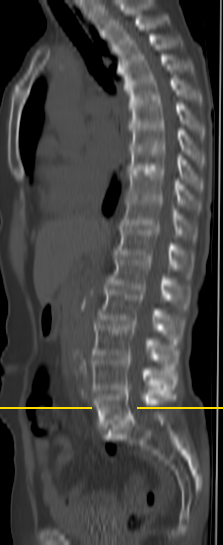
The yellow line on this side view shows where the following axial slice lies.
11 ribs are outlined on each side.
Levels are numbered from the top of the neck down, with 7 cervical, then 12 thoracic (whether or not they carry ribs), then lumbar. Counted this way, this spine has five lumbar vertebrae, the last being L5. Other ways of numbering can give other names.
The line runs through the body of L5.
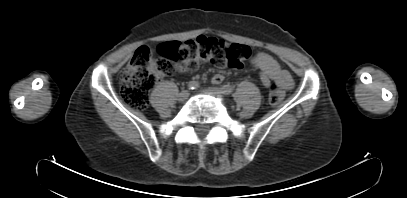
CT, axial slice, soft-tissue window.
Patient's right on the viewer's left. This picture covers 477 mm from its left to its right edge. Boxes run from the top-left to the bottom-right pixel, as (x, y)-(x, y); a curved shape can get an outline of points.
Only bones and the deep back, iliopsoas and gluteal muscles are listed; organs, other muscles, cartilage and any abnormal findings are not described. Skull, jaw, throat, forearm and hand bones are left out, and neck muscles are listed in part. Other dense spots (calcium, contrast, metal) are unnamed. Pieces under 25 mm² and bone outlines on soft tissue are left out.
[{"structure": "L5 vertebra", "location": "(172, 95)-(235, 127) and (180, 131)-(195, 142) and (209, 131)-(222, 142)"}, {"structure": "left ilium", "location": "outline (310, 69) (316, 74) (318, 81) (315, 98) (306, 99) (284, 113) (270, 127) (249, 159) (244, 149) (253, 127) (295, 97) (302, 86) (306, 71)"}, {"structure": "right ilium", "location": "outline (100, 64) (106, 67) (110, 87) (120, 104) (151, 126) (160, 150) (156, 160) (150, 158) (137, 127) (93, 86) (93, 71)"}, {"structure": "sacrum", "location": "(160, 122)-(173, 135) and (229, 124)-(244, 135)"}, {"structure": "left deep back muscles", "location": "(208, 146)-(243, 173)"}, {"structure": "right deep back muscles", "location": "(161, 143)-(197, 174)"}, {"structure": "left gluteus medius", "location": "(263, 100)-(313, 146)"}, {"structure": "right gluteus medius", "location": "outline (93, 91) (100, 94) (133, 126) (142, 142) (143, 151) (121, 137) (102, 118) (93, 102)"}, {"structure": "left psoas", "location": "(233, 82)-(259, 115)"}, {"structure": "left iliacus", "location": "(261, 111)-(273, 118)"}, {"structure": "right psoas", "location": "(150, 82)-(177, 114)"}, {"structure": "right iliacus", "location": "(132, 110)-(143, 117)"}]